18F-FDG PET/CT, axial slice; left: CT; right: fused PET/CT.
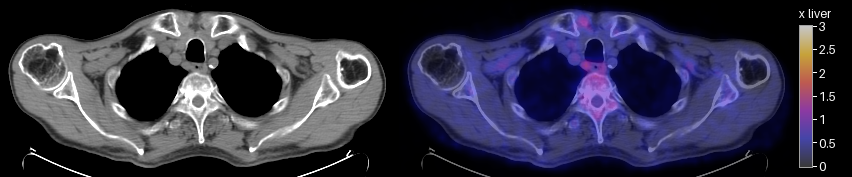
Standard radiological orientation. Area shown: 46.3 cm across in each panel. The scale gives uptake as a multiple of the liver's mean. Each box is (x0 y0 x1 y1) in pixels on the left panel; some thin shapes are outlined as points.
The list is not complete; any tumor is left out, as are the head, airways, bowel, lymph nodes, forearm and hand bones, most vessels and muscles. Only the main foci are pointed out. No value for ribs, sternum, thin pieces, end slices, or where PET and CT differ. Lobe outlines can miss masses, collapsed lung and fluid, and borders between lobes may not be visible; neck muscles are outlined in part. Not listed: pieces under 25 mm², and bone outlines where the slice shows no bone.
The slice passes through the thoracic inlet.
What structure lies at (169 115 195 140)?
Right deep back muscles, mean uptake 0.4 times the liver's.
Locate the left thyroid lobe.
At (195 33 214 52).
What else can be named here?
Left humerus: (333 51 371 89); mean uptake 0.2 times the liver's
Right ribs: (135 40 153 56) and (172 89 182 104) and (110 101 125 118) and (149 118 169 132)
Right upper lobe: (116 49 185 121); mean uptake 0.3 times the liver's
Right clavicle: (152 13 179 35); mean uptake 0.5 times the liver's
Right humerus: (19 43 66 90); mean uptake 0.1 times the liver's
Right thyroid lobe: (177 33 194 49)
Left deep back muscles: (204 114 230 138); mean uptake 0.3 times the liver's
Left ribs: (237 32 251 51) and (213 86 221 100) and (273 99 285 112) and (232 116 253 126)
Left clavicle: (210 16 239 36); mean uptake 0.5 times the liver's
Vertebrae (parts of two levels): (182 73 212 93) and outline 207,92 221,108 210,111 203,119 203,141 199,142 198,129 193,118 185,112 174,111 173,108 184,99 186,93 194,94 191,104 200,108 204,104 201,93; mean uptake 1.0 times the liver's
Left scapula: outline 326,75 338,89 336,99 316,107 295,130 265,139 251,151 250,148 255,147 264,137 296,123 309,112; mean uptake 0.6 times the liver's
Right scapula: outline 68,71 72,75 84,112 102,131 126,138 140,148 142,153 123,140 103,135 73,100 54,94 53,91 62,83; mean uptake 0.6 times the liver's
Left upper lobe: (212 45 281 115); mean uptake 0.2 times the liver's